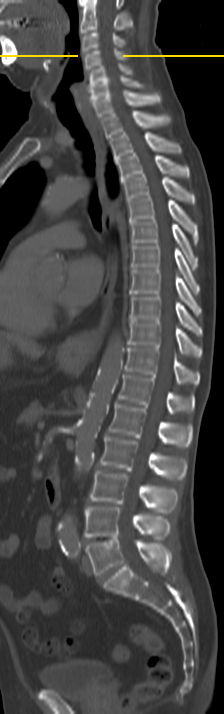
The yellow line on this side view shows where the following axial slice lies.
Level: C4.
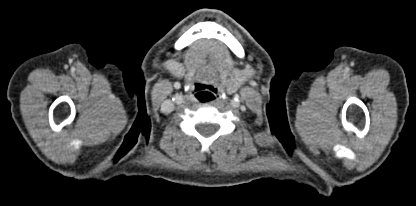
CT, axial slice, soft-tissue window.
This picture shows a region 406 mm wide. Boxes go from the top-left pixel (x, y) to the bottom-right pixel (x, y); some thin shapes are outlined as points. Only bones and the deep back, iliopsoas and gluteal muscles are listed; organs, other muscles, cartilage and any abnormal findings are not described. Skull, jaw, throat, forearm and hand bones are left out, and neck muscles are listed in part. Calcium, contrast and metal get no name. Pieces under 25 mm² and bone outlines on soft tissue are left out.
On this slice:
- C4 vertebra: (181, 108) to (237, 150)
- Left humerus: (342, 96) to (369, 138)
- Right humerus: (49, 95) to (74, 131)
- Left scapula: (335, 146) to (355, 159)
- Right scapula: (71, 142) to (78, 146)